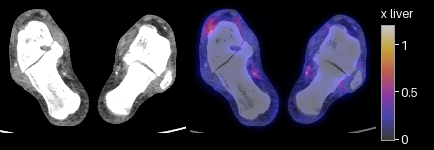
[18F]FDG PET/CT, axial view; CT on the left, PET fused with CT on the right.
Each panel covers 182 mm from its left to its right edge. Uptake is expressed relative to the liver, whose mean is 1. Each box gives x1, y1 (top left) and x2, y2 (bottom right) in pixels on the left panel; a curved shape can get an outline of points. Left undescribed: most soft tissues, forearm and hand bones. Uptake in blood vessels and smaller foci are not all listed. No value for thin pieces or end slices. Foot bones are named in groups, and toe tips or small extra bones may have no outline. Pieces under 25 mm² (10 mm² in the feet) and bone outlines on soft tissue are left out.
Ankle or foot level.
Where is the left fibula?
At x1=160 y1=68 x2=170 y2=87.
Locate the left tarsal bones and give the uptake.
At x1=106 y1=26 x2=170 y2=114; mean uptake 0.1 times the liver's.
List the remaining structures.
Right tarsal bones: x1=17 y1=21 x2=79 y2=118; mean uptake 0.1 times the liver's